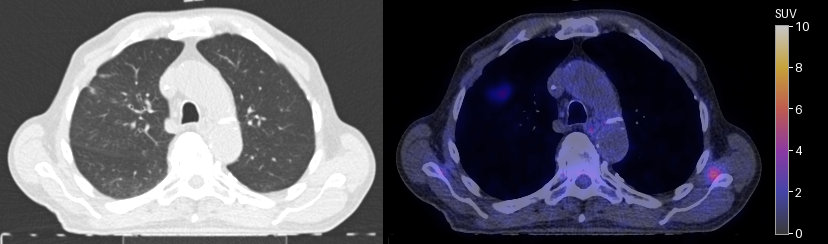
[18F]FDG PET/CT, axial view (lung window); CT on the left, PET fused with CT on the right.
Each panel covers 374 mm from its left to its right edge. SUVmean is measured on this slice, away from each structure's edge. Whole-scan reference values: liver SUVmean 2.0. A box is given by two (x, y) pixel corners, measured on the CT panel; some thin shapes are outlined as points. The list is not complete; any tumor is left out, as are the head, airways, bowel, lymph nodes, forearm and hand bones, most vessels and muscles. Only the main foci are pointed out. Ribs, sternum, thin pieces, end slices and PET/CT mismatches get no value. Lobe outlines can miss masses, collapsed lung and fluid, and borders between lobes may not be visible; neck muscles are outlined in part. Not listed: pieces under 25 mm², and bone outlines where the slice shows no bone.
Thoracic level.
On this slice:
Left lower lobe: (228, 143)-(314, 193); SUVmean 0.3, well below the liver
Right lower lobe: (71, 146)-(167, 199); SUVmean 0.4, well below the liver
Left upper lobe: (197, 34)-(314, 160); SUVmean 0.3, well below the liver
Right upper lobe: (69, 38)-(183, 156); SUVmean 0.4 away from the focus, well below the liver
Aorta: (178, 61)-(234, 116) and (211, 121)-(240, 162); SUVmean 1.2, below the liver
Left deep back muscles: (200, 198)-(234, 219); SUVmean 0.8
Right deep back muscles: (155, 197)-(191, 217); SUVmean 0.9
Left scapula: outline (334, 174) (341, 174) (344, 177) (344, 182) (340, 186) (325, 188) (311, 204) (291, 211) (278, 222) (274, 222) (285, 209) (299, 208) (313, 200)
Right scapula: outline (42, 162) (51, 167) (72, 197) (83, 199) (98, 215) (94, 215) (82, 203) (70, 199) (55, 179) (39, 174) (35, 167)
Sternum: (169, 17)-(211, 39)
Vertebrae (parts of two levels): outline (188, 132) (197, 136) (184, 139) (180, 153) (201, 164) (210, 160) (211, 176) (230, 191) (233, 202) (224, 202) (214, 194) (200, 197) (180, 194) (170, 202) (158, 202) (161, 194) (180, 180) (181, 158) (174, 156) (175, 144) and (183, 137)-(211, 159) and (192, 214)-(196, 220); SUVmean 1.7
Right ribs: (112, 32)-(137, 54) and (66, 89)-(77, 119) and (63, 141)-(71, 162) and outline (172, 168) (177, 172) (176, 177) (166, 183) (156, 197) (130, 210) (115, 211) (107, 207) (107, 204) (139, 197) (154, 190) and (75, 177)-(93, 196)
Left ribs: (248, 32)-(276, 59) and (312, 103)-(320, 131) and (309, 152)-(320, 173) and outline (217, 163) (223, 174) (231, 175) (239, 186) (252, 194) (271, 201) (270, 205) (261, 207) (241, 202) (216, 177) and (286, 184)-(304, 199)
Focal uptake in the chest, left of the midline, next to the left scapula, at (320, 166)-(335, 182): peak SUV 5.0 in this picture. A focus of increased uptake lies in the right upper lobe, at (113, 91)-(118, 96); peak SUV 3.0 in this picture.